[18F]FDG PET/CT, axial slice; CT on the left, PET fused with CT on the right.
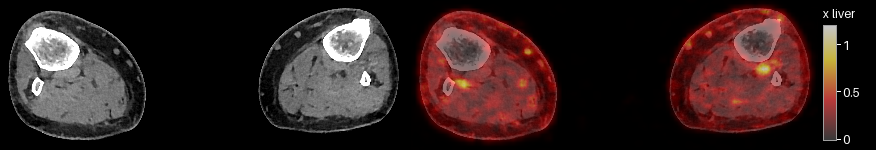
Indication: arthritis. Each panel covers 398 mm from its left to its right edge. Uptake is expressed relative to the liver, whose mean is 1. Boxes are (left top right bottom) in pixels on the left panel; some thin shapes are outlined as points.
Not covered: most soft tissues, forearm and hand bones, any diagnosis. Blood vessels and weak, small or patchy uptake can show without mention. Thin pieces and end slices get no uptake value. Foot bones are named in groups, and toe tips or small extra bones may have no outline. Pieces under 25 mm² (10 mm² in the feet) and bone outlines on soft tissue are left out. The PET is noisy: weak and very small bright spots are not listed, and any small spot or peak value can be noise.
Lower legs.
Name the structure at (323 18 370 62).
Left tibia, mean uptake 0.1 times the liver's.
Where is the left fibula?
At (360 70 370 85).
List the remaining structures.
Right tibia: (25 26 80 71); mean uptake 0.1 times the liver's
Right fibula: (31 76 43 94)